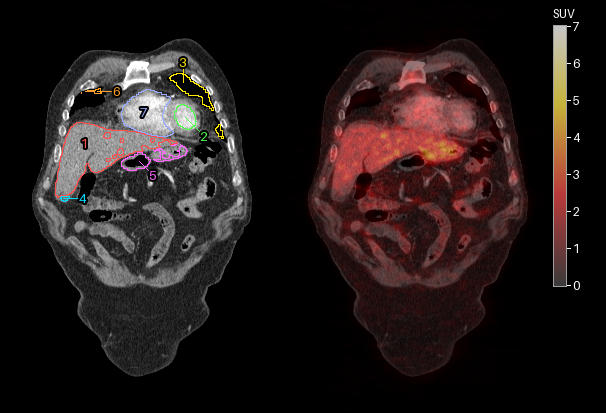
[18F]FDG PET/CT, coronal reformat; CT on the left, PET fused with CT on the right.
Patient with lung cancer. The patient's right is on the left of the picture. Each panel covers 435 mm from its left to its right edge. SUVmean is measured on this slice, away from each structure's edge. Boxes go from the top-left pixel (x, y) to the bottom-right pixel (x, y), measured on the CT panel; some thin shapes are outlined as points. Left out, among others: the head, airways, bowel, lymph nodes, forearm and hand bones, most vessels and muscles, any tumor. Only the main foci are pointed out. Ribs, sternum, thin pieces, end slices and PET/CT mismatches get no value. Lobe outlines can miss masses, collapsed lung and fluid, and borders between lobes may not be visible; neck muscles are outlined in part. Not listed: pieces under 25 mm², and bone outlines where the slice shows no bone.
The plane lies in the front part of the trunk.
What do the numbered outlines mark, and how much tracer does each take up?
1: liver, SUVmean 2.1
2: left ventricle, SUVmean 1.3, below the liver
3: left upper lobe, SUVmean 0.5, well below the liver
4: gallbladder
5: stomach, SUVmean 1.0; in or next to it: peak SUV 4.2 in this picture
6: right upper lobe
7: right ventricle, SUVmean 1.7, below the liver
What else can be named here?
Right middle lobe: (70, 92) to (103, 112); SUVmean 0.5, well below the liver
Myocardium: (163, 97) to (201, 135); SUVmean 1.2, below the liver
Sternum: (123, 61) to (148, 88)
Right ribs: (81, 81) to (87, 88) and (68, 96) to (73, 105) and (63, 109) to (67, 119) and (59, 126) to (65, 135) and (54, 145) to (60, 160)
Left ribs: (190, 75) to (200, 82) and (206, 86) to (212, 93) and (214, 101) to (219, 111) and (221, 119) to (225, 126) and (227, 137) to (233, 151) and (233, 171) to (240, 183)